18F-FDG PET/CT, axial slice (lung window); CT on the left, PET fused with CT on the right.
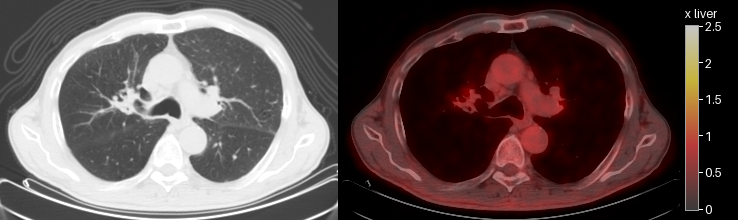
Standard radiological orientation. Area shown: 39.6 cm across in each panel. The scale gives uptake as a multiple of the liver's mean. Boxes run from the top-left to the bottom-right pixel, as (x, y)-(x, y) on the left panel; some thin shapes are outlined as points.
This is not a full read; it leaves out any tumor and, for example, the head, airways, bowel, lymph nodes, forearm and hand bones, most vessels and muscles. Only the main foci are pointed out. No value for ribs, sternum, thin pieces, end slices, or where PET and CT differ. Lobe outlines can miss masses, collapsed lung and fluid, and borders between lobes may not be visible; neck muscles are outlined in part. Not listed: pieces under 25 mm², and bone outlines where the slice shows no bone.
The slice passes through the chest.
The lower lobe of the left lung is at (190, 117)-(274, 182), about 0.2 x liver. Lower lobe of the right lung (71, 119)-(168, 181): about 0.2 x liver. Upper lobe of the left lung (173, 27)-(282, 132): about 0.2 x liver. The upper lobe of the right lung is at (58, 33)-(168, 149), about 0.2 x liver. Aorta, (150, 55)-(181, 83) and (179, 124)-(205, 153), about 0.7 x liver. The pulmonary artery is at (182, 87)-(199, 108). Left paraspinal muscles, (173, 183)-(200, 200), about 0.4 x liver. Right paraspinal muscles, (134, 182)-(163, 200), about 0.3 x liver. Left scapula: outline (309, 134) (313, 136) (310, 143) (298, 147) (292, 159) (285, 166) (260, 181) (256, 180) (263, 173) (275, 171) (290, 160) (296, 143) (302, 136). Right scapula: outline (23, 126) (38, 134) (40, 143) (48, 153) (52, 163) (60, 168) (68, 169) (80, 180) (74, 179) (51, 164) (39, 143) (25, 135) (22, 129). The sternum is at (157, 19)-(184, 32). Vertebra (154, 136)-(181, 167) and (151, 173)-(186, 190): about 0.7 x liver. The right ribs are at (94, 34)-(118, 46) and (60, 53)-(78, 70) and (50, 82)-(59, 98) and (53, 116)-(63, 144) and outline (149, 164) (152, 165) (152, 170) (139, 183) (130, 188) (104, 189) (106, 184) (133, 179) (141, 174). The left ribs are at (227, 25)-(247, 36) and (268, 52)-(283, 70) and (282, 96)-(290, 119) and outline (272, 146) (276, 146) (275, 151) (264, 169) (252, 181) (244, 186) (236, 188) (242, 186) (246, 176) (260, 162).